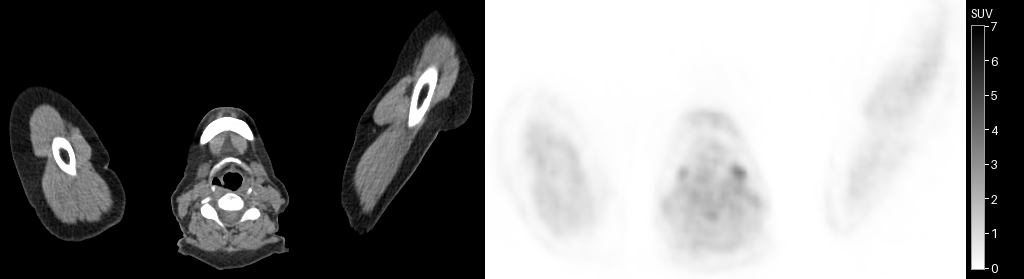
PET/CT with FDG, axial slice; CT on the left, PET in inverted gray scale on the right.
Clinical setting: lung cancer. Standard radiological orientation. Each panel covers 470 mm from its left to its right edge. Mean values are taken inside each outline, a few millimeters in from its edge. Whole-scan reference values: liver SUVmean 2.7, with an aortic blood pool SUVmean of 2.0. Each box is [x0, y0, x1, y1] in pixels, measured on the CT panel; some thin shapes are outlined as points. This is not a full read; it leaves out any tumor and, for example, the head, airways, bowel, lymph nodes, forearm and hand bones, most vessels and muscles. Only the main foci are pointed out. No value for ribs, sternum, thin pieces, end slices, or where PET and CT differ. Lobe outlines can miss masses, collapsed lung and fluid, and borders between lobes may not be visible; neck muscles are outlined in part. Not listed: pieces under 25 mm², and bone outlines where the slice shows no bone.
Level of the middle cervical spine.
Structures:
- Left humerus: [408, 65, 437, 126]
- Right humerus: [52, 136, 75, 174]; mean SUV 1.0
- Cervical vertebrae (parts of two levels): [219, 193, 241, 209] and [201, 204, 215, 216] and [244, 207, 258, 217] and [201, 210, 220, 223] and [249, 215, 258, 219]; mean SUV 1.8